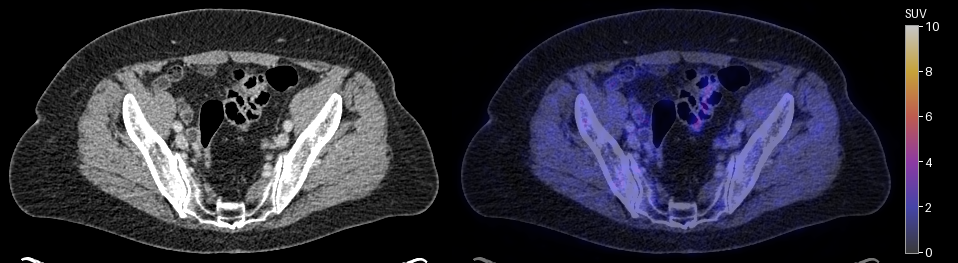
FDG PET/CT, axial view; left: CT; right: fused PET/CT.
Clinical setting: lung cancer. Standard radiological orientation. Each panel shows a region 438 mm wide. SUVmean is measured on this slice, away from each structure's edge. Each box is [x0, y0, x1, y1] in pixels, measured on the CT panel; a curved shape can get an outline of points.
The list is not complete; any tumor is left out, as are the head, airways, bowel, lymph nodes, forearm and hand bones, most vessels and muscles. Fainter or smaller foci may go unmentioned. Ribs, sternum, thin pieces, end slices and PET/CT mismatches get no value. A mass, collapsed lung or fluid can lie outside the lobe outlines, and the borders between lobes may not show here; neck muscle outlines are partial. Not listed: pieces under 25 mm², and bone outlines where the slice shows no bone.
The slice passes through the pelvis.
| Structure | Location | Uptake |
|---|---|---|
| left iliac artery | [283, 119, 292, 130] | - |
| right iliac artery | [173, 121, 182, 130] | - |
| left iliac vein | [273, 131, 288, 146] | - |
| right iliac vein | [175, 133, 186, 147] | - |
| left gluteus maximus | outline 377,164 382,165 382,175 376,186 363,194 312,210 299,220 281,223 281,218 293,205 314,191 | SUVmean 1.1 |
| right gluteus maximus | outline 83,167 111,174 140,188 174,208 182,220 161,220 95,186 84,175 | SUVmean 1.1 |
| left gluteus medius | [310, 87, 383, 184] | SUVmean 1.3 |
| right gluteus medius | [80, 94, 152, 186] | SUVmean 1.3 |
| left gluteus minimus | outline 347,90 353,90 357,99 354,123 339,140 324,147 346,115 344,96 | SUVmean 1.1 |
| right gluteus minimus | outline 110,88 119,91 120,118 139,153 124,146 110,126 107,112 | SUVmean 0.9 |
| left iliopsoas | [289, 70, 342, 129] | SUVmean 1.4 |
| right iliopsoas | [124, 74, 174, 133] | SUVmean 1.5 |
| left ilium | outline 334,93 340,96 339,123 309,165 296,194 278,212 277,188 284,158 | SUVmean 1.4 |
| right ilium | outline 129,93 134,96 149,126 176,158 177,170 185,185 182,212 178,212 161,192 144,154 127,132 123,104 124,96 | SUVmean 1.6 |
| sacrum | outline 180,161 199,190 199,203 210,213 217,212 218,201 242,204 246,213 254,211 263,200 275,165 282,162 274,190 276,210 269,212 265,220 249,221 239,227 198,220 184,210 187,185 | SUVmean 1.2 |